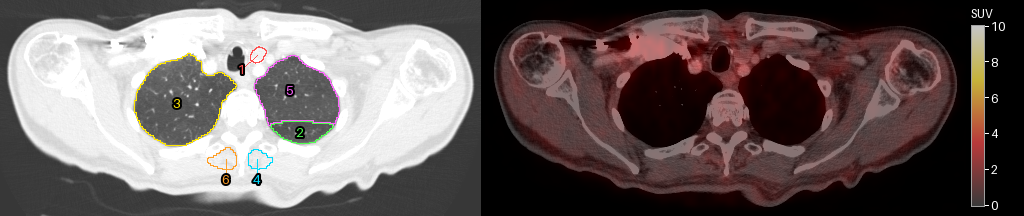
[18F]FDG PET/CT, axial slice (lung window); left: CT; right: fused PET/CT.
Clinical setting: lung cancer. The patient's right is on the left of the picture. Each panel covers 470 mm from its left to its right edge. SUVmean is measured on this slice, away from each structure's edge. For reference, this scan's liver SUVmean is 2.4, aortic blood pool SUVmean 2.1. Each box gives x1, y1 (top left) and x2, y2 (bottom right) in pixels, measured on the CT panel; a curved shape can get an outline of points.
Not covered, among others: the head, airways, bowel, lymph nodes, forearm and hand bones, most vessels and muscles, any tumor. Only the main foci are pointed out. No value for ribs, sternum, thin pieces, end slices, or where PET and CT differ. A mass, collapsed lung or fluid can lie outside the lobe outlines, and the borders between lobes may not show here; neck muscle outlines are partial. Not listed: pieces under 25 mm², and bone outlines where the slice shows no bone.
Thoracic level.
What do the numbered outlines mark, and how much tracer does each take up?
1: left lobe of the thyroid
2: lower lobe of the left lung, mean SUV 0.5, well below the liver
3: upper lobe of the right lung, mean SUV 0.5, well below the liver
4: left paraspinal muscles, mean SUV 0.9
5: upper lobe of the left lung, mean SUV 0.7, well below the liver
6: right paraspinal muscles, mean SUV 1.1
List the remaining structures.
Left clavicle: x1=260 y1=18 x2=331 y2=39; mean SUV 0.9
Right clavicle: x1=156 y1=16 x2=223 y2=40; mean SUV 1.0
Left humerus: x1=400 y1=40 x2=455 y2=95; mean SUV 0.8
Right humerus: x1=25 y1=32 x2=79 y2=87; mean SUV 0.7
Left scapula: outline 396,80 414,96 411,107 382,122 348,156 310,172 319,164 338,159 363,141 375,125; mean SUV 0.6
Right scapula: outline 80,70 85,72 91,85 94,110 104,130 118,143 134,150 151,166 151,173 106,137 79,100 62,94 61,88; mean SUV 0.6
Vertebrae (parts of three levels): x1=228 y1=90 x2=258 y2=103 and x1=228 y1=104 x2=256 y2=125 and x1=247 y1=132 x2=259 y2=139 and x1=222 y1=133 x2=235 y2=139 and outline 259,135 261,137 251,143 247,149 240,174 240,161 236,146 225,140 235,140 237,144 244,144 250,138 and x1=207 y1=143 x2=222 y2=154 and x1=260 y1=143 x2=275 y2=154; mean SUV 1.2
Right ribs: x1=160 y1=46 x2=186 y2=60 and x1=131 y1=73 x2=144 y2=86 and x1=128 y1=109 x2=138 y2=129 and x1=160 y1=136 x2=212 y2=157
Left ribs: x1=300 y1=55 x2=323 y2=69 and x1=333 y1=81 x2=344 y2=95 and x1=259 y1=108 x2=263 y2=117 and x1=337 y1=110 x2=346 y2=129 and x1=276 y1=141 x2=318 y2=156